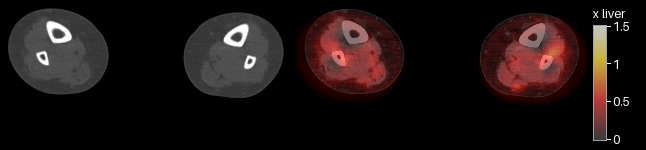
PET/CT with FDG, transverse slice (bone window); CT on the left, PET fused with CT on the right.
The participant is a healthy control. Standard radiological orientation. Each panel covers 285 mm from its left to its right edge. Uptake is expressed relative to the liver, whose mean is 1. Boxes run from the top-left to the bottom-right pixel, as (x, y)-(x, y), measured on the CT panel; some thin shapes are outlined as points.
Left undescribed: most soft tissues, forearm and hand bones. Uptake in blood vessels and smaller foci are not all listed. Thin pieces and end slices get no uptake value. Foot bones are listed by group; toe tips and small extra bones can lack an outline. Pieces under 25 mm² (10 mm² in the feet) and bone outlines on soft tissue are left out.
The slice passes through the lower legs.
Left fibula at (243, 55)-(256, 69). Right fibula: (36, 50)-(49, 65). The left tibia is at (223, 23)-(249, 47), mean uptake 0.2 times the liver's. Right tibia (45, 20)-(71, 44): mean uptake 0.2 times the liver's.